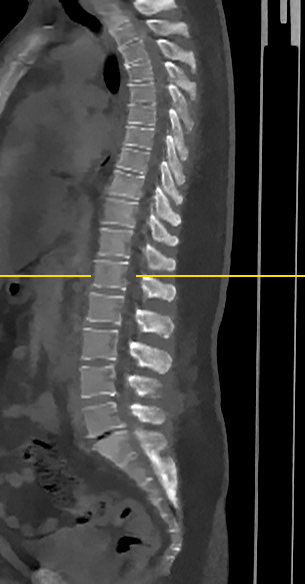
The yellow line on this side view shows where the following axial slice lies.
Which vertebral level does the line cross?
The slice is at L1.
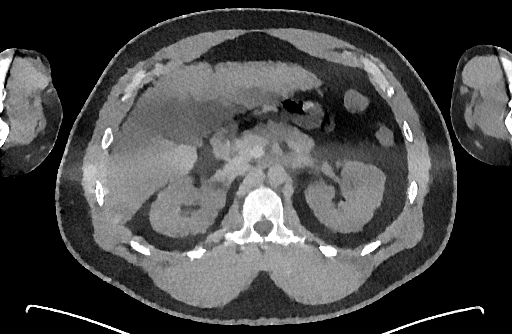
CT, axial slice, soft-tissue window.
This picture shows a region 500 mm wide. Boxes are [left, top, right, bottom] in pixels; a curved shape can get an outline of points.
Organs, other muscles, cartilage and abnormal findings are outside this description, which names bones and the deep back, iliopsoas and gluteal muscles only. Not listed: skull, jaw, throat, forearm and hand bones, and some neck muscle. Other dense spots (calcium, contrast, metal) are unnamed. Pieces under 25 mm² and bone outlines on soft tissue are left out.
Structures:
- L1: [224, 188, 304, 247]
- Left rib 9: [403, 122, 411, 141]
- Left rib 10: [409, 182, 416, 202]
- Left rib 11: [361, 242, 379, 255]
- Left rib 12: [320, 246, 336, 255]
- Right rib 9: [101, 129, 111, 147]
- Right rib 10: [97, 182, 102, 205]
- Right rib 11: [131, 242, 150, 255]
- Right rib 12: [188, 249, 205, 258]
- Left humerus: [505, 91, 511, 133]
- Right humerus: [0, 90, 8, 146]
- Left paraspinal muscles: [269, 243, 359, 299]
- Right paraspinal muscles: [158, 245, 257, 302]
- Left psoas muscle: [288, 208, 296, 222]
- Right psoas muscle: [228, 202, 239, 225]